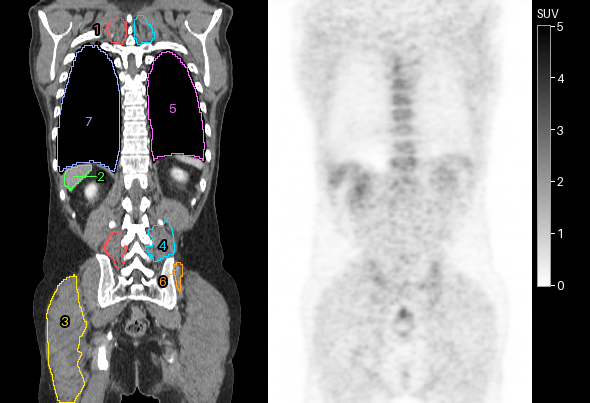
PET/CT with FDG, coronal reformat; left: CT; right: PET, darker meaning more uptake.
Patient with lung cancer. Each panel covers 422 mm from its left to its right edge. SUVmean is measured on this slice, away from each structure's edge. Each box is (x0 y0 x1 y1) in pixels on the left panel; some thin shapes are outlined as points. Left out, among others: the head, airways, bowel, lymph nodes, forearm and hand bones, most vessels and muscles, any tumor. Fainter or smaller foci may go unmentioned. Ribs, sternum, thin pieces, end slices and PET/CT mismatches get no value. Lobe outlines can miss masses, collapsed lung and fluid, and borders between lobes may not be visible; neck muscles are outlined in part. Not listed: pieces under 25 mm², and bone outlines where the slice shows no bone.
The plane lies in the back part of the trunk.
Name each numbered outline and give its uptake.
1: right paraspinal muscles, mean SUV 0.7
2: liver, mean SUV 1.5
3: right gluteus maximus, mean SUV 0.6
4: left paraspinal muscles, mean SUV 0.7
5: lower lobe of the left lung, mean SUV 0.4
6: left gluteus medius
7: lower lobe of the right lung, mean SUV 0.3
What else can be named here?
Left kidney: (171 169 185 181)
Right kidney: (85 184 95 196)
Spleen: (176 156 201 168); mean SUV 1.1
Left gluteus maximus: (164 272 227 402); mean SUV 0.6
Right gluteus medius: (82 257 99 301); mean SUV 0.8
Right psoas muscle: (112 180 119 200)
Left iliac bone: (160 257 175 308); mean SUV 1.3
Right iliac bone: (96 253 113 306); mean SUV 1.2
Right ischium: (98 347 107 368)
Right pelvic bone: (108 334 109 338)
Sacrum: (109 277 162 305); mean SUV 1.0
Left scapula: outline 216,9 220,9 220,14 204,37 208,71 207,85 204,81 205,58 202,43 198,36 188,31 185,21 187,21 188,29 191,32 202,34 206,31; mean SUV 1.0
Right scapula: outline 38,11 44,13 50,31 57,36 66,32 71,22 69,31 62,35 56,43 53,78 51,78 50,69 54,41 53,37 46,31
Vertebrae (parts of 16 levels): (127 15 130 21) and (128 26 131 33) and (126 36 133 44) and (112 43 151 57) and (122 56 126 68) and (136 56 141 66) and (123 75 141 89) and (123 90 143 104) and (123 107 144 119) and (123 122 146 136) and (122 137 147 153) and (120 156 147 173) and (137 174 146 186) and (124 176 135 186) and (122 197 131 211) and (141 197 150 211) and (122 214 147 243) and (109 221 113 226) and outline 134,242 138,244 142,252 144,253 144,258 141,256 141,253 137,252 136,250 134,250 131,256 127,258 126,255 130,252 134,245 and outline 136,257 144,268 152,272 152,275 146,275 138,267 133,267 127,275 122,273 123,268 129,266; mean SUV 1.6
Right ribs: outline 87,32 96,32 98,35 92,36 91,38 86,38 85,40 81,40 74,46 71,46 71,43 75,40 76,37 82,36 and (100 43 111 50) and (64 54 74 63) and (114 58 121 66) and (119 71 123 81) and (59 73 66 81) and (121 88 123 93) and (57 90 63 96) and (54 107 59 117) and (52 127 56 140) and (53 159 56 170) and (60 189 63 198) and (73 212 74 216)
Left ribs: (152 41 185 53) and (145 54 152 63) and (188 64 196 72) and (141 71 146 81) and (195 82 201 91) and (142 86 144 95) and (200 103 205 111) and (204 124 209 136) and (205 150 209 160) and (200 180 204 190) and (191 199 194 203)